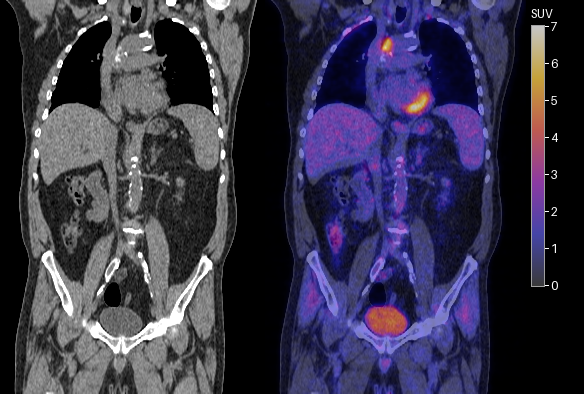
FDG PET/CT, coronal reformat; left: CT; right: fused PET/CT.
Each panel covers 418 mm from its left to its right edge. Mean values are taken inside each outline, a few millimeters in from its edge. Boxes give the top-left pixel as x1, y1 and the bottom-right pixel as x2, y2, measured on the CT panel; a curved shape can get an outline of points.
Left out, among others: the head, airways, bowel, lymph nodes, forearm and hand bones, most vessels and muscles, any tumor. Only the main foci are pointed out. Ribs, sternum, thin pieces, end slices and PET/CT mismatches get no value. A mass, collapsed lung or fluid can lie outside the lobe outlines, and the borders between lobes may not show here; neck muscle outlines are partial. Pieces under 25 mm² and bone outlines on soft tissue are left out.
The plane lies in the middle of the trunk.
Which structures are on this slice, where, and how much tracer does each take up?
Structures:
Left adrenal: x1=150 y1=144 x2=161 y2=164
Bladder: x1=100 y1=308 x2=141 y2=335; SUV up to 4.8 here
Left kidney: x1=175 y1=176 x2=184 y2=187 and x1=174 y1=191 x2=180 y2=200
Liver: x1=39 y1=103 x2=110 y2=185; mean SUV 1.9
Lower lobe of the left lung: x1=172 y1=96 x2=212 y2=112
Lower lobe of the right lung: x1=50 y1=101 x2=72 y2=110
Middle lobe of the right lung: x1=51 y1=71 x2=99 y2=106; mean SUV 0.5, well below the liver
Upper lobe of the left lung: x1=154 y1=19 x2=211 y2=98; mean SUV 0.6, well below the liver
Upper lobe of the right lung: x1=61 y1=23 x2=110 y2=72; mean SUV 0.7, well below the liver
Spleen: x1=167 y1=105 x2=218 y2=170; mean SUV 2.0, similar to the liver
Stomach with its contents: x1=145 y1=118 x2=168 y2=134; mean SUV 2.0, similar to the liver
Right lobe of the thyroid: x1=123 y1=0 x2=130 y2=14
Heart muscle: x1=141 y1=83 x2=164 y2=113; mean SUV 5.3, well above the liver
Left atrium: x1=116 y1=77 x2=150 y2=108; mean SUV 1.8, similar to the liver
Right atrium: x1=100 y1=79 x2=119 y2=110; mean SUV 1.3, below the liver
Left ventricle: x1=141 y1=86 x2=153 y2=108
Aorta: x1=125 y1=156 x2=141 y2=211 and x1=122 y1=36 x2=152 y2=52 and x1=115 y1=66 x2=118 y2=70; mean SUV 1.6, below the liver
Left iliac artery: outline 138,251 141,251 148,270 154,301 149,292 148,283 144,279 144,268 139,260
Right iliac artery: x1=105 y1=257 x2=118 y2=280 and x1=97 y1=287 x2=101 y2=297
Left common iliac vein: x1=125 y1=246 x2=138 y2=264
Left external iliac or femoral vein: x1=150 y1=304 x2=155 y2=316
Right common iliac vein: x1=115 y1=244 x2=124 y2=258
Right external iliac vein: x1=90 y1=300 x2=96 y2=312
IVC: x1=101 y1=124 x2=118 y2=224 and x1=106 y1=107 x2=121 y2=123; mean SUV 1.6, below the liver
Portal or splenic vein: x1=172 y1=133 x2=176 y2=138
Pulmonary artery: x1=121 y1=54 x2=153 y2=70; mean SUV 1.6, below the liver
Left gluteus medius: x1=197 y1=272 x2=211 y2=322; mean SUV 1.7
Right gluteus medius: x1=32 y1=278 x2=44 y2=310; mean SUV 1.4
Left gluteus minimus: x1=189 y1=283 x2=202 y2=327; mean SUV 1.6
Right gluteus minimus: x1=45 y1=272 x2=56 y2=307; mean SUV 2.1
Left iliopsoas muscle: outline 152,220 159,223 166,244 168,286 170,287 185,280 194,266 196,266 190,284 177,296 171,309 161,316 156,314 156,298 149,262 148,231 and x1=171 y1=334 x2=188 y2=354; mean SUV 0.9
Right iliopsoas muscle: outline 108,236 107,254 100,275 94,285 88,310 86,314 78,314 76,316 73,300 62,282 58,266 68,278 82,283 95,246 100,240 and x1=57 y1=328 x2=72 y2=346; mean SUV 0.9
Left iliac bone, acetabulum and pubis: outline 202,255 206,255 211,264 203,277 197,281 190,299 185,304 182,318 180,320 171,320 165,326 164,333 151,339 139,340 126,354 123,354 123,336 125,338 135,336 148,323 155,323 163,317 167,319 170,316 175,302 186,287 191,284; mean SUV 1.2
Right iliac bone: outline 48,250 51,251 53,264 70,298 71,314 68,314 62,307 62,300 55,288 50,270 43,264 42,255; mean SUV 1.3
Right pubis: outline 83,319 86,325 91,326 98,323 109,336 119,338 117,352 113,352 104,340 94,337 90,333 88,326 83,325; mean SUV 1.6
Left clavicle: x1=166 y1=0 x2=174 y2=5
Right clavicle: x1=98 y1=0 x2=105 y2=3
Left femur: x1=171 y1=326 x2=176 y2=333
Right femur: x1=46 y1=392 x2=50 y2=393
Left humerus: x1=207 y1=0 x2=229 y2=8; mean SUV 0.7
Vertebra: x1=123 y1=229 x2=141 y2=232
Right ribs: x1=95 y1=17 x2=106 y2=23 and x1=78 y1=28 x2=85 y2=35 and x1=65 y1=45 x2=70 y2=52 and x1=58 y1=60 x2=61 y2=67 and x1=52 y1=77 x2=56 y2=83 and x1=46 y1=90 x2=50 y2=98 and x1=43 y1=109 x2=47 y2=119 and x1=35 y1=129 x2=39 y2=136 and x1=34 y1=148 x2=37 y2=157 and x1=32 y1=173 x2=36 y2=177
Left ribs: x1=172 y1=19 x2=183 y2=23 and x1=189 y1=28 x2=198 y2=35 and x1=201 y1=43 x2=206 y2=50 and x1=205 y1=54 x2=210 y2=63 and x1=209 y1=69 x2=213 y2=78 and x1=212 y1=86 x2=216 y2=95 and x1=213 y1=105 x2=217 y2=115 and x1=218 y1=128 x2=221 y2=138 and x1=221 y1=150 x2=223 y2=158 and x1=219 y1=174 x2=223 y2=181
A focus of increased uptake lies in the chest, right of the midline, next to the aorta, at x1=112 y1=36 x2=126 y2=50; SUV up to 6.2 here.